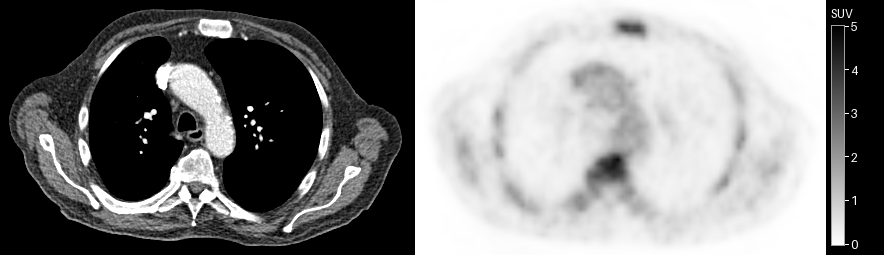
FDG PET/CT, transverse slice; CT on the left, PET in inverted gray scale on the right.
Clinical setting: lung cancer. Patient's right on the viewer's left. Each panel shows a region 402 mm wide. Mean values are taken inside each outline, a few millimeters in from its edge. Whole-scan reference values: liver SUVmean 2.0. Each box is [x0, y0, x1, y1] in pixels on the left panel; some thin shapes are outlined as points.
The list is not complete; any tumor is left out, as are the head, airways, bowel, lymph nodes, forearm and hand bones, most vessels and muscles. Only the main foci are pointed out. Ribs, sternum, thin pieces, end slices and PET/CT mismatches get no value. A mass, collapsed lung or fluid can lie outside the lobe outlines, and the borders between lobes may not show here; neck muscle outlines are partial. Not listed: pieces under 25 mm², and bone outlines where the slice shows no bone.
The slice passes through the chest.
Lower lobe of the left lung, [223, 158, 298, 210], mean SUV 0.3, well below the liver. Upper lobe of the left lung, [206, 39, 321, 180], mean SUV 0.4, well below the liver. Upper lobe of the right lung, [89, 38, 182, 200], mean SUV 0.4, well below the liver. Aorta, [171, 64, 235, 157], mean SUV 1.6, below the liver. Left paraspinal muscles [200, 207, 230, 226]: mean SUV 0.5. Right paraspinal muscles [159, 205, 188, 224]: mean SUV 0.7. The left scapula is at outline 348,166 358,167 359,171 342,185 338,197 327,206 302,213 294,220 290,230 286,231 284,228 297,214 327,204 333,199. The right scapula is at outline 42,134 52,138 54,154 63,173 76,185 88,190 98,202 98,207 95,207 83,191 69,183 58,171 52,155 40,143 39,137. Sternum: [199, 19, 231, 37]. Vertebrae (parts of two levels), [177, 150, 215, 183] and [179, 187, 190, 200] and [200, 190, 210, 200] and [189, 195, 213, 218] and [159, 198, 179, 210] and [212, 204, 227, 212], mean SUV 3.8. The right ribs are at [100, 47, 122, 73] and [79, 108, 87, 129] and [79, 139, 90, 164] and outline 171,179 178,184 176,190 157,209 144,212 115,212 100,200 92,187 98,187 115,201 136,204 161,192. Left ribs: [311, 71, 327, 106] and [319, 130, 327, 158] and [299, 171, 315, 197] and outline 215,184 223,196 249,215 255,216 255,218 251,220 250,218 232,214 231,210 217,196 214,189.